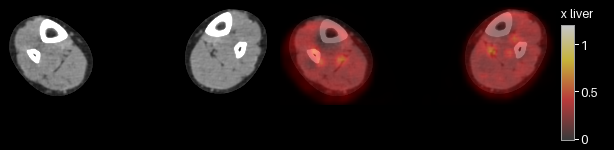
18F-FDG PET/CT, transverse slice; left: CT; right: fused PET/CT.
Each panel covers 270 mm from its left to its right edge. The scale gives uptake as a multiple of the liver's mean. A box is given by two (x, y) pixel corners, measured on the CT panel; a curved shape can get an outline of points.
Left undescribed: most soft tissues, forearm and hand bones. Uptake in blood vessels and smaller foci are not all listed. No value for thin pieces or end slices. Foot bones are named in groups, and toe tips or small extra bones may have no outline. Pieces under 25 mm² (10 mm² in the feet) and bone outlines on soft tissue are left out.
Lower legs.
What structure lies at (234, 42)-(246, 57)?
Left fibula.
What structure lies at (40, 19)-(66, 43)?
Right tibia, about 0.2 x liver.
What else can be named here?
Left tibia: (206, 12)-(231, 37); about 0.2 x liver
Right fibula: (27, 49)-(39, 62)